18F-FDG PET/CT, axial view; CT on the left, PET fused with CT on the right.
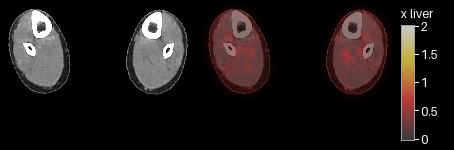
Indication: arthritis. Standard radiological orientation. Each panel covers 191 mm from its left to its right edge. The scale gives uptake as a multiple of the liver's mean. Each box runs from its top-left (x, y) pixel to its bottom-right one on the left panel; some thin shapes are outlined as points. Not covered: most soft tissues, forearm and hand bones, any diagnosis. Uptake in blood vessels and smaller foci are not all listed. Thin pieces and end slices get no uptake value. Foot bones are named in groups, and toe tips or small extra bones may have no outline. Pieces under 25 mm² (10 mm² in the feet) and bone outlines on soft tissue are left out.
The slice passes through the lower legs.
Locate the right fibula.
At (24, 42) to (35, 56).
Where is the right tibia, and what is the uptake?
At (31, 10) to (52, 38); about 0.1 x liver.
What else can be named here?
Left tibia: (142, 11) to (162, 39); about 0.1 x liver
Left fibula: (163, 43) to (173, 58)